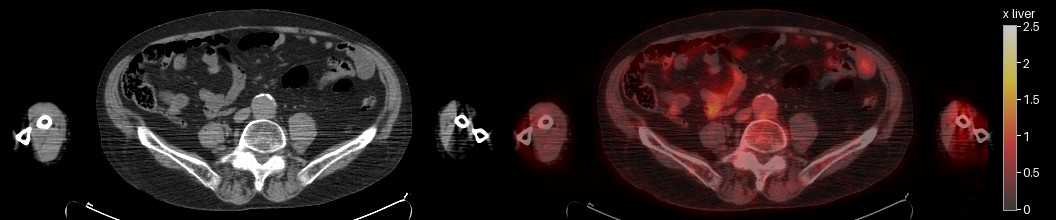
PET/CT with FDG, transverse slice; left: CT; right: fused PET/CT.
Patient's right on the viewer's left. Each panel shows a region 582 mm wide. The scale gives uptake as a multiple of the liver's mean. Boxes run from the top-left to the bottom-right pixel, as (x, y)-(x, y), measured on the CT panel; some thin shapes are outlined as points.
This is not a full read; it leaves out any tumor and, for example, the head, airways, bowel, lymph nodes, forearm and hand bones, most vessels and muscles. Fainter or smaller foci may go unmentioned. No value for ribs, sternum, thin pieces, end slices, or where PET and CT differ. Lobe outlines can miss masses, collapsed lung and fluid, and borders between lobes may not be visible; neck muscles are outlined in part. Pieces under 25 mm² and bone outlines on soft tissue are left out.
Lower abdomen, at the iliac crests.
Structures:
Aorta: (255, 95)-(275, 113)
Left deep back muscles: (266, 170)-(299, 200); mean uptake 0.4 times the liver's
Right deep back muscles: (218, 170)-(253, 202); mean uptake 0.3 times the liver's
Left gluteus medius: (324, 157)-(353, 174)
Right gluteus medius: outline (152, 152) (159, 153) (174, 161) (192, 178) (157, 163) (151, 157)
Left psoas: (289, 114)-(314, 150); mean uptake 0.3 times the liver's
Right psoas: (199, 123)-(227, 150); mean uptake 0.3 times the liver's
Left ilium: outline (371, 128) (375, 132) (369, 142) (331, 163) (309, 183) (303, 183) (298, 175) (311, 162) (354, 141); mean uptake 0.4 times the liver's
Right ilium: outline (140, 127) (146, 128) (169, 149) (207, 165) (217, 175) (217, 184) (213, 188) (205, 185) (167, 155) (146, 146) (138, 135); mean uptake 0.4 times the liver's
Vertebrae (parts of two levels): (222, 120)-(285, 163) and (241, 154)-(280, 190) and (234, 154)-(247, 166) and (277, 158)-(283, 167); mean uptake 0.7 times the liver's